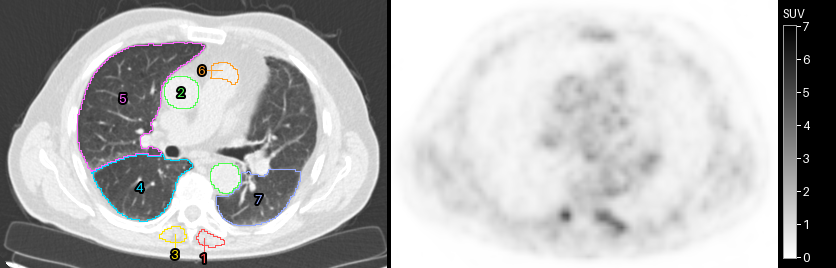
PET/CT with FDG, axial view (lung window); CT on the left, PET in inverted gray scale on the right.
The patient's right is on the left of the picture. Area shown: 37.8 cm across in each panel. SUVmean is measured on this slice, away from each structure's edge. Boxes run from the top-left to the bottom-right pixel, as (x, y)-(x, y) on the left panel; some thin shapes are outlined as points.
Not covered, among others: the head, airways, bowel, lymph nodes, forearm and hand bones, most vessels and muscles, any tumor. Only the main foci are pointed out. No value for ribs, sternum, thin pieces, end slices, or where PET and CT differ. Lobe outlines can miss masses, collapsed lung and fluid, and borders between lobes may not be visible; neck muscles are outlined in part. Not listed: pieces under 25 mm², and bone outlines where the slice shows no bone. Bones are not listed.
Thoracic level.
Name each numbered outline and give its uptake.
1: left deep back muscles, SUVmean 1.0
2: aorta, SUVmean 1.6
3: right deep back muscles, SUVmean 1.1
4: right lower lobe, SUVmean 0.5
5: right upper lobe, SUVmean 0.3
6: right ventricular outflow tract at its junction with the pulmonary artery, SUVmean 1.5
7: left lower lobe, SUVmean 0.7
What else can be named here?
Left upper lobe: (245, 57)-(317, 171); SUVmean 0.5
Pulmonary artery: (167, 79)-(233, 144) and (256, 160)-(267, 173); SUVmean 1.5
A focus of increased uptake lies in the chest, right of the midline, next to a right rib and the spine, at (169, 210)-(179, 221); peak SUV 4.8 in this picture. A focus of increased uptake lies in the chest, left of the midline, next to a left rib and the left lower lobe, at (216, 211)-(235, 229); peak SUV 4.1 in this picture. There is a focus of increased uptake in the chest, near the midline, next to the spine and a left rib (peak SUV 3.9 in this picture), at (207, 210)-(213, 219). At the edge of a vertebra, degenerative change or muscle can take up FDG; infection, inflammation or a tumor can look the same.